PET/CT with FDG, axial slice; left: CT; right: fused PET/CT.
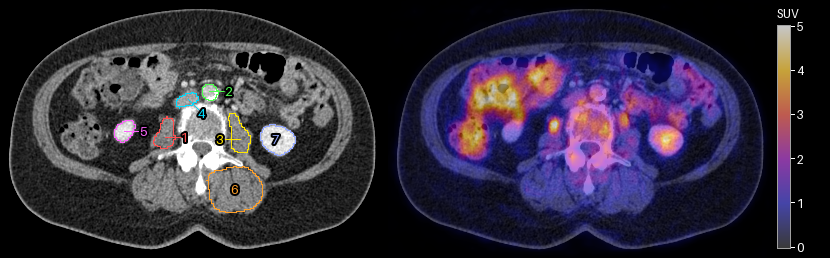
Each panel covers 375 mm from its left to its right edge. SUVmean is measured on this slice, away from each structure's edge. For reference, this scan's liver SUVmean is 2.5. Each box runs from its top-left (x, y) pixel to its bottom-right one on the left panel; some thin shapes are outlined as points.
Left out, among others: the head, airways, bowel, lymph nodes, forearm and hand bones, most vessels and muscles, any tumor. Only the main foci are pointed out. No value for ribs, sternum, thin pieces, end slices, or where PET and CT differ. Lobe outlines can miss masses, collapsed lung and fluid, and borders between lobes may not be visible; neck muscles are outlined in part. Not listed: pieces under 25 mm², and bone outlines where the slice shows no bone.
Abdomen.
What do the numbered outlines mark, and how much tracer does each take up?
1: right psoas muscle, mean SUV 1.5 outside the focus
2: aorta, mean SUV 2.2, similar to the liver
3: left psoas muscle, mean SUV 1.7
4: IVC
5: right kidney
6: left paraspinal muscles, mean SUV 1.0
7: left kidney, mean SUV 3.1, above the liver
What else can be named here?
Right paraspinal muscles: (134, 163) to (193, 209); mean SUV 0.9
Vertebrae (parts of two levels): (159, 104) to (242, 169) and (186, 156) to (196, 169) and (205, 160) to (213, 168) and (197, 178) to (205, 192); mean SUV 2.7
On PET there is increased uptake at (274, 135) to (281, 143), in or next to the left kidney (SUV up to 4.7 here).
Focal uptake in the right psoas muscle, at (163, 121) to (169, 128): peak above the display maximum of SUV 5.
There is also increased uptake at (82, 128) to (93, 146) and (142, 71) to (155, 83) (brightest of these: SUV up to 4.7 here), outside the named organs. Uptake is also increased at (87, 77) to (132, 116) (peak above the display maximum of SUV 5).